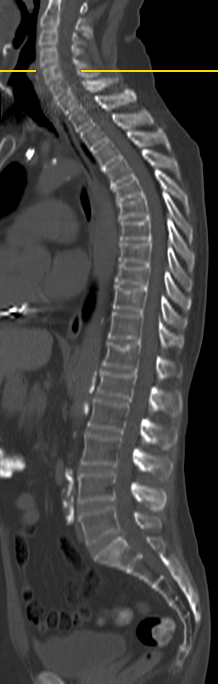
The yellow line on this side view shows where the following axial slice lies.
The slice is at C5.
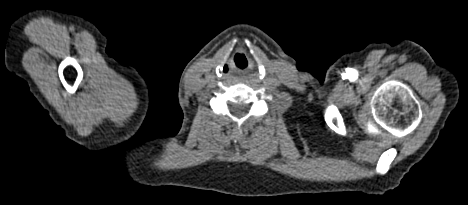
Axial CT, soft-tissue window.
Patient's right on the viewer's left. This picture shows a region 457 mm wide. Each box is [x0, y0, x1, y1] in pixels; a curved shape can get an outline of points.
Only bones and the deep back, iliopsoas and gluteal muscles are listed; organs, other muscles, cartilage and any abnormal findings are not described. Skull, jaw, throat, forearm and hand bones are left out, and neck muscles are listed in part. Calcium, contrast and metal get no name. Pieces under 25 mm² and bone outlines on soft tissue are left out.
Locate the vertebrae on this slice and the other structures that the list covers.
Structures:
- C5 vertebra: [211, 83, 271, 123]
- Part of C6: [255, 100, 265, 108]
- Left clavicle: [325, 106, 348, 134]
- Left humerus: [372, 81, 421, 136]
- Right humerus: [58, 56, 82, 92]
- Left scapula: [377, 148, 396, 172] and [366, 122, 380, 133]
- Left deep back muscles (part): [252, 140, 259, 150]